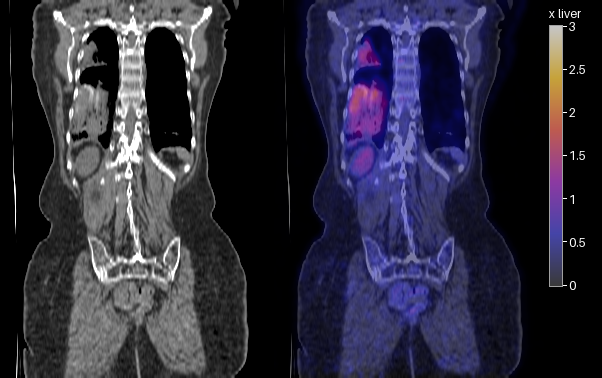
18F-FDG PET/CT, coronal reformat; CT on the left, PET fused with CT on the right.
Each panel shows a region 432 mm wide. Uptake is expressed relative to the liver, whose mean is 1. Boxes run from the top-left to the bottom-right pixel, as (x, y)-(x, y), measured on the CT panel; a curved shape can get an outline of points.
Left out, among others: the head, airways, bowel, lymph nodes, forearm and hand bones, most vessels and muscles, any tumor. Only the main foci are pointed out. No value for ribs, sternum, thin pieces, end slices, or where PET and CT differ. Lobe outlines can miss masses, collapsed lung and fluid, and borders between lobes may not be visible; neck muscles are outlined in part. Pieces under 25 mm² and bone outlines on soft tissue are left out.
The plane lies in the back part of the trunk.
The right kidney is at (76, 147)-(98, 174), mean uptake 1.0 times the liver's. Left lower lobe (145, 28)-(190, 149): mean uptake 0.2 times the liver's. The spleen is at (177, 147)-(188, 158). Left deep back muscles (134, 156)-(172, 255) and (135, 6)-(152, 24): mean uptake 0.3 times the liver's. Right deep back muscles (87, 175)-(132, 255) and (112, 6)-(130, 24): mean uptake 0.3 times the liver's. Left gluteus maximus, (148, 250)-(202, 371), mean uptake 0.3 times the liver's. Right gluteus maximus, (67, 250)-(124, 377), mean uptake 0.3 times the liver's. The left ilium is at (164, 237)-(179, 277), mean uptake 0.5 times the liver's. Right ilium (88, 237)-(111, 280): mean uptake 0.5 times the liver's. Sacrum (103, 244)-(169, 283): mean uptake 0.4 times the liver's. Left scapula: outline (205, 9) (210, 9) (210, 15) (195, 28) (191, 37) (191, 46) (194, 53) (192, 71) (192, 53) (189, 43) (191, 28) (179, 27) (176, 22) (196, 25) (202, 18). The right scapula is at outline (54, 12) (60, 12) (60, 15) (61, 16) (61, 18) (63, 19) (63, 21) (65, 22) (65, 24) (66, 25) (85, 25) (86, 24) (86, 22) (87, 22) (87, 24) (89, 25) (89, 27) (76, 27) (75, 28) (75, 30) (73, 31) (73, 33) (72, 34) (74, 43) (73, 44) (72, 49) (70, 50) (70, 52) (69, 53) (69, 68) (71, 72) (71, 80) (69, 80) (69, 78) (67, 74) (67, 59) (68, 58) (68, 50) (70, 49) (71, 44) (73, 40) (73, 37) (72, 36) (71, 31) (70, 30) (68, 30) (68, 28) (67, 27) (65, 27) (65, 25) (64, 24) (59, 24) (59, 22) (58, 21) (56, 21) (56, 19) (54, 18). The vertebrae (parts of 16 levels) are at (130, 6)-(133, 11) and (129, 16)-(135, 27) and (114, 22)-(149, 33) and (123, 37)-(140, 52) and (121, 53)-(141, 65) and (120, 66)-(141, 77) and (120, 81)-(141, 93) and (121, 94)-(141, 108) and (120, 109)-(127, 118) and (136, 109)-(140, 118) and (120, 122)-(124, 133) and (134, 122)-(141, 136) and (117, 134)-(142, 161) and (106, 153)-(120, 168) and (138, 156)-(141, 161) and (125, 162)-(132, 177) and (115, 175)-(119, 180) and (101, 178)-(103, 183) and (127, 181)-(130, 196) and (127, 200)-(132, 218) and (130, 219)-(135, 230) and (134, 231)-(138, 243), mean uptake 0.6 times the liver's. Right ribs: (95, 19)-(114, 27) and (82, 31)-(87, 43) and (117, 34)-(121, 43) and (119, 44)-(121, 55) and (78, 50)-(82, 61) and (76, 69)-(80, 80) and (73, 87)-(77, 99) and (117, 94)-(119, 99) and (70, 109)-(72, 118) and (116, 109)-(119, 115) and (114, 122)-(118, 130) and (67, 131)-(69, 143) and (110, 141)-(113, 152) and (67, 159)-(70, 168) and (73, 178)-(76, 186). The left ribs are at (150, 22)-(173, 30) and (141, 34)-(146, 43) and (176, 34)-(182, 43) and (142, 47)-(143, 52) and (183, 53)-(187, 61) and (186, 72)-(189, 80) and (187, 91)-(190, 102) and (142, 91)-(144, 99) and (141, 106)-(146, 115) and (191, 112)-(193, 121) and (145, 128)-(148, 130) and (191, 137)-(195, 146) and outline (150, 150) (152, 150) (154, 156) (158, 156) (162, 162) (165, 162) (165, 165) (168, 166) (171, 172) (174, 172) (174, 180) (158, 168) (156, 162) (151, 158) and (185, 162)-(189, 171).
Focal uptake in the chest, right of the midline, at (76, 87)-(94, 111): peak uptake 1.6 times the liver's mean. There is a focus of increased uptake in the chest, right of the midline (peak uptake 1.6 times the liver's mean), at (97, 91)-(103, 99).